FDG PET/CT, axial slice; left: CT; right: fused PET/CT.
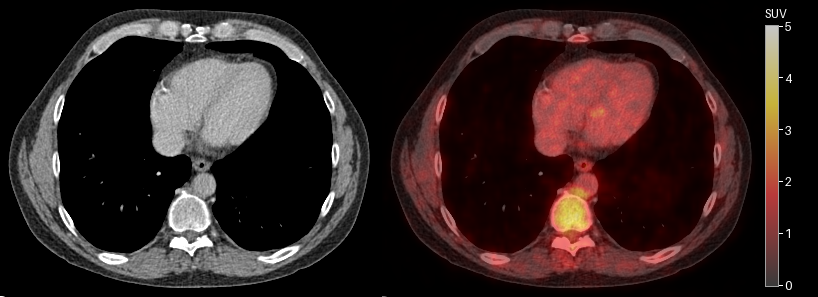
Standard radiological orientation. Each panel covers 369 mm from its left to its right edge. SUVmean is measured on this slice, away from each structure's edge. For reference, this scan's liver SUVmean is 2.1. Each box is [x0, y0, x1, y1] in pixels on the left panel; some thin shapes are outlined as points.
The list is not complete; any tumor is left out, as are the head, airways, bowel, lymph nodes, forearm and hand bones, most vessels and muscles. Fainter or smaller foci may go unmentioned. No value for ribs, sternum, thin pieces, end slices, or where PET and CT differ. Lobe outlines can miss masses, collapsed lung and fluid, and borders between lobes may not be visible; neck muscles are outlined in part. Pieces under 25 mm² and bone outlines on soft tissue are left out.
Thoracic level.
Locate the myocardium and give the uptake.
Outline 254,60 265,63 273,71 276,80 273,105 259,130 248,141 226,147 220,142 242,133 263,107 269,92 266,71 260,67 243,69 208,119 206,132 201,124 201,109 232,69; SUVmean about 1.3, below the liver.
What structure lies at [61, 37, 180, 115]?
Right middle lobe, SUVmean about 0.2, well below the liver.
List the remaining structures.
Left ribs: [295, 56, 305, 64] and [324, 93, 333, 113] and [332, 145, 337, 165] and [321, 193, 333, 216] and [258, 246, 297, 262]
Inferior vena cava: [152, 133, 183, 155]
Left ventricle: [207, 68, 268, 141]; SUVmean about 1.5, below the liver
Right ventricle: [167, 56, 243, 116]; SUVmean about 1.4, below the liver
Right atrium: [147, 86, 197, 148]; SUVmean about 1.4, below the liver
Left lower lobe: [212, 97, 331, 250]; SUVmean about 0.4, well below the liver
Right lower lobe: [58, 102, 190, 252]; SUVmean about 0.3, well below the liver
Left deep back muscles: [197, 250, 251, 273]; SUVmean about 1.0
Left atrium: [207, 134, 219, 144]
Sternum: [187, 32, 205, 41]
Vertebra: [169, 194, 208, 230] and [169, 239, 211, 255]; SUVmean about 3.2
Right deep back muscles: [132, 251, 186, 275]; SUVmean about 1.0
Right ribs: [54, 96, 63, 122] and [54, 153, 59, 176] and [60, 206, 76, 235] and [100, 254, 126, 262]
Left upper lobe: outline 238,40 268,43 279,48 289,60 307,71 319,88 320,96 298,102 271,116 278,92 274,65 253,51 207,47 211,43; SUVmean about 0.3, well below the liver
Aorta: [192, 173, 216, 196]; SUVmean about 1.6, below the liver